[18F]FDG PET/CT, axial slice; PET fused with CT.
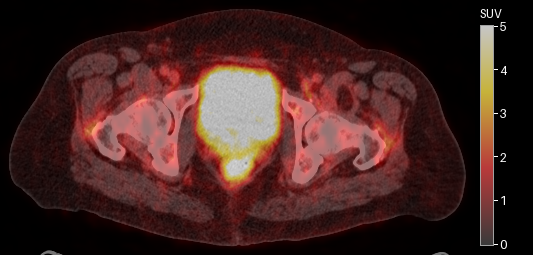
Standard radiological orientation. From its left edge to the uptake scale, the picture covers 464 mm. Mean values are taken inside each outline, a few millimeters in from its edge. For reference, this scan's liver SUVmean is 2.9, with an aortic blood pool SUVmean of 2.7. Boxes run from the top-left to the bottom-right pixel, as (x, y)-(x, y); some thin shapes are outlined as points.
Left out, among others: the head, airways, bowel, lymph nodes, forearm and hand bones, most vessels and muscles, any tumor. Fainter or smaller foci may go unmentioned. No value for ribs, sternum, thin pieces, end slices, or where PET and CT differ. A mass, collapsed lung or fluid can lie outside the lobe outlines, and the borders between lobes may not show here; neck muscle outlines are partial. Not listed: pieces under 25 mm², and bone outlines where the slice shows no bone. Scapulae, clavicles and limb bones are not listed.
The slice passes through the pelvis.
Outlined structures:
Left iliac or femoral artery: (312, 74)-(322, 82)
Right iliac or femoral artery: (159, 66)-(168, 74)
Left iliac or femoral vein: (301, 78)-(312, 91)
Right iliac or femoral vein: (167, 70)-(179, 82)
Left gluteus maximus: (253, 157)-(402, 219); SUVmean 0.6
Right gluteus maximus: outline (81, 149) (88, 150) (93, 157) (116, 169) (162, 184) (202, 204) (208, 209) (208, 217) (205, 220) (187, 219) (104, 193) (76, 174) (75, 157); SUVmean 0.6
Right gluteus medius: (81, 101)-(92, 125)
Left iliopsoas: (320, 74)-(351, 106); SUVmean 1.1
Right iliopsoas: (132, 64)-(160, 89); SUVmean 0.9
Left hip bone: (281, 89)-(323, 183); SUVmean 1.3
Right hip bone: outline (196, 84) (199, 96) (183, 112) (177, 134) (177, 174) (169, 176) (152, 165) (149, 144) (171, 134) (175, 126) (175, 117) (172, 110) (166, 108) (163, 98) (170, 92) (191, 89); SUVmean 1.2
Further areas of uptake in the abdomen or pelvis: (201, 70)-(275, 150) and (226, 154)-(252, 175); highest among them: peak above SUV 5, the top of the scale.